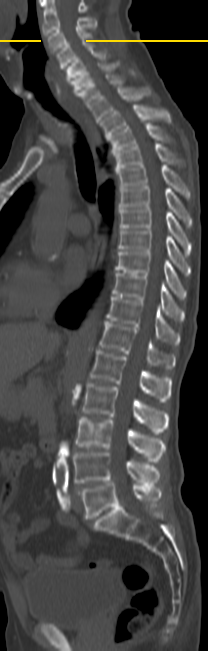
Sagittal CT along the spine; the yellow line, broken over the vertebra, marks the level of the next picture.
The slice is at C3.
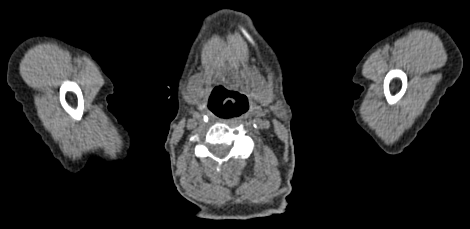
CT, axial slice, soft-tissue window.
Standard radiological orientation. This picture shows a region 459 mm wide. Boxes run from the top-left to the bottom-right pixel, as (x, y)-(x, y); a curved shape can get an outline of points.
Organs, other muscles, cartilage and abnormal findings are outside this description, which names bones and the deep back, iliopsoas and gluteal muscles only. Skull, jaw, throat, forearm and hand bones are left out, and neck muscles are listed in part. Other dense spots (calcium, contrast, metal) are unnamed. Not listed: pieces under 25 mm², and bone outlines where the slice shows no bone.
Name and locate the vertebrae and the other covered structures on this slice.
| Structure | Location |
|---|---|
| C3 vertebra | (206, 124)-(253, 162) and (196, 146)-(215, 159) and (189, 135)-(198, 140) |
| left humerus | (384, 69)-(406, 104) |
| right humerus | (60, 80)-(83, 120) |